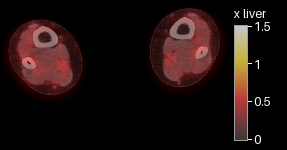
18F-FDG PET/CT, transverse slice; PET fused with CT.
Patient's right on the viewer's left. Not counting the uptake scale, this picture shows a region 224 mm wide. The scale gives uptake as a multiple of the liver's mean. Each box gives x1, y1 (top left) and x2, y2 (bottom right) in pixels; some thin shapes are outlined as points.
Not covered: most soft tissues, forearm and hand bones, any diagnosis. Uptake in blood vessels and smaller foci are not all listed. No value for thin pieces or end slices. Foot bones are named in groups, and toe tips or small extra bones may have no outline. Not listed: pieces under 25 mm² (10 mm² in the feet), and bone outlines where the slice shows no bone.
Lower legs.
Left fibula: x1=195 y1=46 x2=207 y2=58. The right fibula is at x1=22 y1=57 x2=35 y2=69. The left tibia is at x1=170 y1=17 x2=194 y2=39, mean uptake 0.1 times the liver's. The right tibia is at x1=32 y1=26 x2=57 y2=47, mean uptake 0.1 times the liver's.